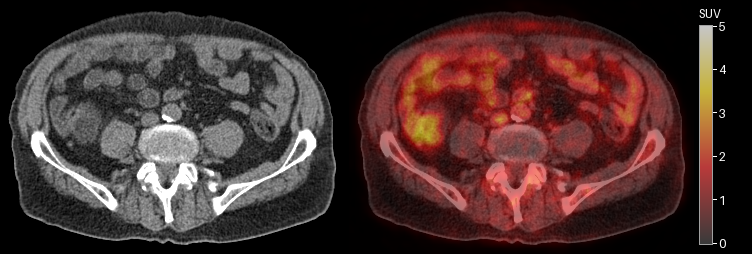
18F-FDG PET/CT, transverse slice; CT on the left, PET fused with CT on the right.
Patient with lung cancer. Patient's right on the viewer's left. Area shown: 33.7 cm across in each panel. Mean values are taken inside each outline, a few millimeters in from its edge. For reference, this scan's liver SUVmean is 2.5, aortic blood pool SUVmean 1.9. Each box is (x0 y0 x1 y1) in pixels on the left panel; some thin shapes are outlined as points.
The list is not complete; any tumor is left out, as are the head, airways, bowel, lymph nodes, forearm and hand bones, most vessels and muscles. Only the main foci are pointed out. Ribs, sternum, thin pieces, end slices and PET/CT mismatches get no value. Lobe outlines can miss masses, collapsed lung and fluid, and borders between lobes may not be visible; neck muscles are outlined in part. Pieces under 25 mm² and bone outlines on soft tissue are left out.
The slice passes through the pelvis.
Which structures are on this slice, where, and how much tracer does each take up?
Aorta at (166 104 180 119). Inferior vena cava at (143 113 157 122). Left deep back muscles (175 190 210 228): SUVmean 1.1. Right deep back muscles (121 187 162 226): SUVmean 1.0. The left gluteus medius is at outline 306,160 310,163 307,176 290,191 242,208 232,206 244,193 280,177 295,164, SUVmean 0.7. The right gluteus medius is at outline 41,163 90,190 99,200 99,205 84,202 47,182 38,168, SUVmean 0.7. Left psoas (203 121 242 156): SUVmean 0.9. Left iliacus: outline 292,137 293,145 284,162 259,176 238,179 240,175 261,163 276,158. The right psoas is at (101 121 134 160), SUVmean 0.8. Right iliacus: (66 163 94 179). Left ilium, outline 305,127 313,133 314,146 304,159 241,192 219,214 215,213 212,198 220,197 231,184 259,180 282,166 298,132, SUVmean 1.5. Right ilium, outline 37,129 42,130 57,159 87,180 102,184 116,200 116,208 109,208 70,174 37,156 31,143 32,133, SUVmean 1.1. Vertebrae (parts of two levels): (157 124 180 129) and (154 157 170 160) and (137 161 154 177) and (180 163 196 180) and (201 167 213 174) and (144 172 157 183) and (175 172 188 183) and outline 175,181 176,191 170,197 170,213 173,219 166,222 163,201 151,191 151,187 157,183 167,190.